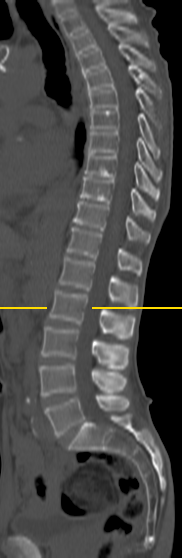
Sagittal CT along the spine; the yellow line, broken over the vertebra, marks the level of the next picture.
The slice is at L2.
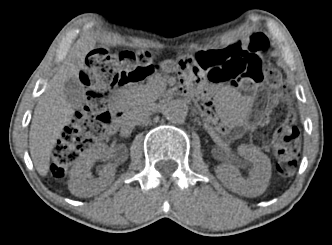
Axial CT, soft-tissue window.
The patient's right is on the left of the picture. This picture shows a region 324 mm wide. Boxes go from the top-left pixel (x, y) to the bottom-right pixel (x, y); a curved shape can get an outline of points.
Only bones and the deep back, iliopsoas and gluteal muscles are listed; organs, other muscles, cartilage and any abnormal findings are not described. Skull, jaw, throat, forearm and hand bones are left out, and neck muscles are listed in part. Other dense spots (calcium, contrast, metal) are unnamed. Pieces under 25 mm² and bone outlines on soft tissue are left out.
Anatomy:
Part of L1: (152, 178) to (158, 186)
L2: (125, 126) to (207, 188)
Left rib 9: (296, 86) to (304, 100)
Left rib 10: (305, 118) to (310, 132)
Left rib 11: (300, 157) to (306, 172)
Left rib 12: (261, 198) to (276, 205)
Right rib 9: (34, 80) to (45, 96)
Right rib 10: (23, 111) to (30, 125)
Right rib 11: (25, 152) to (31, 167)
Right rib 12: (66, 198) to (79, 204)
Left paraspinal muscles: (174, 183) to (244, 225)
Right paraspinal muscles: (91, 187) to (161, 220)
Left psoas muscle: (192, 135) to (204, 168)
Right psoas muscle: (131, 137) to (141, 166)